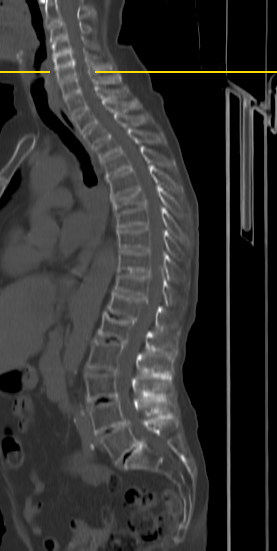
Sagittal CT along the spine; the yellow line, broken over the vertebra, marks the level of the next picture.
The line runs through the body of C6.
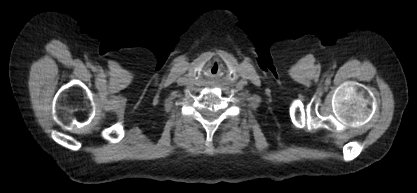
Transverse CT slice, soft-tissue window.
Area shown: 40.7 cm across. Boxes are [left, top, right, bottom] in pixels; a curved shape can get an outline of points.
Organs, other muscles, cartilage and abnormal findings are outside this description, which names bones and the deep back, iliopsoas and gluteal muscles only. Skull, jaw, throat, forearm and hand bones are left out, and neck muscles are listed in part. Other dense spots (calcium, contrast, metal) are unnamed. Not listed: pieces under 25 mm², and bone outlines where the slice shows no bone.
| Structure | Location |
|---|---|
| C6 vertebra | [188, 89, 237, 109] and outline 180,103 185,104 184,108 189,113 198,114 209,123 217,120 225,112 236,111 237,113 225,117 217,125 212,133 211,143 207,145 206,129 197,119 183,114 183,106 |
| part of C7 | [185, 107, 197, 113] and [227, 107, 237, 111] |
| left clavicle | [291, 101, 305, 127] |
| right clavicle | [102, 124, 123, 142] |
| left humerus | [332, 82, 376, 127] |
| right humerus | [52, 79, 94, 130] |
| left scapula | [306, 101, 345, 130] and [343, 142, 362, 159] |
| right scapula | [53, 130, 79, 149] |
| left deep back muscles (part) | [218, 125, 244, 149] |
| right deep back muscles (part) | [175, 125, 200, 148] |